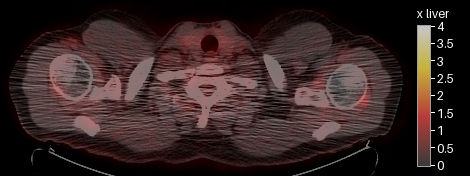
18F-FDG PET/CT, axial slice; fused image.
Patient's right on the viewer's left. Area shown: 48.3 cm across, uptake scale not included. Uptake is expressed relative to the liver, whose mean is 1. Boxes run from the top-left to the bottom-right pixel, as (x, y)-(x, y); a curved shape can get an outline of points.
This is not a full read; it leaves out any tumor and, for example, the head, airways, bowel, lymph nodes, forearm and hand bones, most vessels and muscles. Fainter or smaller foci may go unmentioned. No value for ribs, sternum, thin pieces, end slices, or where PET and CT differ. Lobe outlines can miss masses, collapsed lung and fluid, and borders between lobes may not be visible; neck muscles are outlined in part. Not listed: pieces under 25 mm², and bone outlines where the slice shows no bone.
The slice passes through the thoracic inlet.
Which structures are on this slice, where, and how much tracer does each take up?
| Structure | Location | Uptake |
|---|---|---|
| left thyroid lobe | (215, 33)-(231, 54) | - |
| right thyroid lobe | (186, 33)-(203, 54) | - |
| left deep back muscles | (213, 102)-(234, 127) | mean uptake 0.3 times the liver's |
| right deep back muscles | (174, 97)-(198, 123) | mean uptake 0.4 times the liver's |
| left clavicle | (265, 56)-(284, 88) | - |
| right clavicle | (122, 60)-(151, 99) | - |
| left humerus | (324, 64)-(366, 110) | mean uptake 0.1 times the liver's |
| right humerus | (50, 54)-(93, 100) | mean uptake 0.2 times the liver's |
| left scapula | (295, 86)-(331, 107) and (313, 122)-(340, 138) | mean uptake 0.4 times the liver's |
| right scapula | (85, 76)-(121, 101) and (73, 115)-(98, 134) | mean uptake 0.4 times the liver's |
| vertebrae (parts of two levels) | (198, 64)-(222, 72) and (199, 70)-(214, 73) and outline (194, 76) (223, 77) (227, 84) (236, 89) (234, 93) (216, 100) (209, 107) (202, 127) (198, 126) (198, 122) (203, 108) (185, 89) | - |
| right rib | (157, 69)-(192, 81) | - |
| left rib | (226, 75)-(257, 88) | - |